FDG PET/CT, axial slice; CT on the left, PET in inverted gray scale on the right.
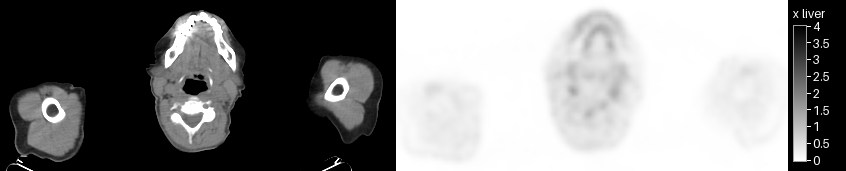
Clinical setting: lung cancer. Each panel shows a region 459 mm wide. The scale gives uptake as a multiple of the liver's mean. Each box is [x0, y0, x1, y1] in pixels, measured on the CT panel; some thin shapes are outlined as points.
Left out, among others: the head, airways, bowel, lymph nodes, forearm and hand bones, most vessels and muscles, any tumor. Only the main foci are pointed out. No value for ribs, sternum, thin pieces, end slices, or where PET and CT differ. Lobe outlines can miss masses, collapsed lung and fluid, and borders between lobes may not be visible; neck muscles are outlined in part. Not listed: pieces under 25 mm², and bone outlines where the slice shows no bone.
Level of the middle cervical spine.
On this slice:
- Left humerus: [325, 77, 348, 101]; about 0.2 x liver
- Right humerus: [42, 98, 63, 122]; about 0.3 x liver
- Cervical vertebrae (parts of two levels): [182, 100, 214, 121] and [171, 113, 201, 143]